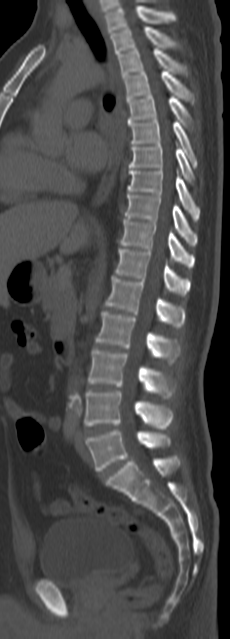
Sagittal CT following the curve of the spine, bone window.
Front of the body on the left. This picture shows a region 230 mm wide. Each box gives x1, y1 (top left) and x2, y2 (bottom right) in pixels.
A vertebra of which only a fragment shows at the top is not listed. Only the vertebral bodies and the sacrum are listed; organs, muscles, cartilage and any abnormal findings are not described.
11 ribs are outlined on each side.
Numbering runs down from C1 and counts 12 vertebrae as thoracic, with or without ribs. That leaves four lumbar vertebrae above the sacrum. Other ways of numbering can give other names.
Vertebral levels from the top down:
C7: x1=101 y1=0 x2=114 y2=8 (cut by the top edge)
T1: x1=106 y1=11 x2=125 y2=29
T2: x1=112 y1=31 x2=132 y2=51
T3: x1=120 y1=51 x2=141 y2=73
T4: x1=124 y1=75 x2=148 y2=96
T5: x1=130 y1=97 x2=155 y2=119
T6: x1=132 y1=123 x2=159 y2=140
T7: x1=132 y1=145 x2=162 y2=167
T8: x1=130 y1=171 x2=162 y2=193
T9: x1=127 y1=195 x2=159 y2=219
T10: x1=123 y1=222 x2=155 y2=248
T11: x1=117 y1=251 x2=148 y2=278
T12: x1=107 y1=280 x2=142 y2=310
L1: x1=98 y1=315 x2=133 y2=344
L2: x1=89 y1=351 x2=125 y2=383
L3: x1=85 y1=393 x2=120 y2=425
L4: x1=87 y1=430 x2=125 y2=467
Sacrum and coccyx: x1=106 y1=459 x2=203 y2=626